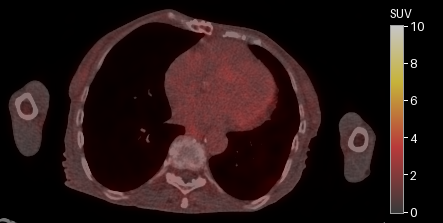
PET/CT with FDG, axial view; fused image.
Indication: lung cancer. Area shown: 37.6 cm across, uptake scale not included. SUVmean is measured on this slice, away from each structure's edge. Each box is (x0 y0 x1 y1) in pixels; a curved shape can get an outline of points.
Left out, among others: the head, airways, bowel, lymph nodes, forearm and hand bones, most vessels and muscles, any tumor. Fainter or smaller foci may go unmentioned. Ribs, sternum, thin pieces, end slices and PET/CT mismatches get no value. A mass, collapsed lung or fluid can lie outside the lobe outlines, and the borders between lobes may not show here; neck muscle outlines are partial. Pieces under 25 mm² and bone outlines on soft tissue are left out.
The slice passes through the chest.
| Structure | Location | Uptake |
|---|---|---|
| left lower lobe | (209 129 290 199) | SUVmean about 0.6 |
| right lower lobe | (83 108 182 190) | SUVmean about 0.5 |
| right middle lobe | (83 23 201 127) | SUVmean about 0.3 |
| left upper lobe | (253 46 299 144) | SUVmean about 0.6 |
| myocardium | outline 248,63 256,63 268,72 273,83 273,99 261,118 252,124 239,125 236,119 252,114 262,104 265,80 258,71 249,71 238,79 225,78 220,72 | SUVmean about 1.9 |
| left atrium | (174 96 235 127) | SUVmean about 1.6 |
| right atrium | (163 51 201 99) | SUVmean about 1.4 |
| left ventricle | (211 72 265 118) | SUVmean about 1.6 |
| right ventricle | (196 42 253 70) | SUVmean about 1.4 |
| aorta | (205 131 227 155) | SUVmean about 1.5 |
| left deep back muscles | (191 189 228 208) | SUVmean about 0.9 |
| right deep back muscles | (140 186 179 205) | SUVmean about 0.8 |
| left humerus | (348 127 368 152) | SUVmean about 0.8 |
| right humerus | (15 92 37 119) | SUVmean about 0.9 |
| sternum | (188 20 212 33) | - |
| vertebrae (parts of three levels) | (169 140 203 170) and (166 176 204 193) and (193 177 202 181) and (182 197 187 207) | - |
| right ribs | (97 52 107 68) and (82 88 87 101) and (77 111 82 124) and (79 132 82 147) and (82 159 91 179) and (159 161 168 175) and (106 191 127 199) | - |
| left ribs | (290 76 296 90) and (299 106 302 116) and (299 122 304 133) and (291 136 298 150) and (279 160 290 182) and (205 172 219 190) and (245 196 267 208) | - |